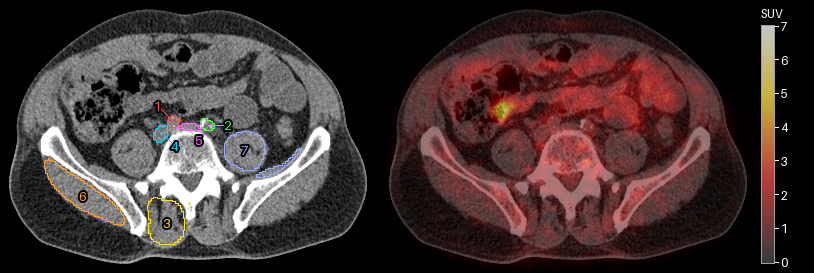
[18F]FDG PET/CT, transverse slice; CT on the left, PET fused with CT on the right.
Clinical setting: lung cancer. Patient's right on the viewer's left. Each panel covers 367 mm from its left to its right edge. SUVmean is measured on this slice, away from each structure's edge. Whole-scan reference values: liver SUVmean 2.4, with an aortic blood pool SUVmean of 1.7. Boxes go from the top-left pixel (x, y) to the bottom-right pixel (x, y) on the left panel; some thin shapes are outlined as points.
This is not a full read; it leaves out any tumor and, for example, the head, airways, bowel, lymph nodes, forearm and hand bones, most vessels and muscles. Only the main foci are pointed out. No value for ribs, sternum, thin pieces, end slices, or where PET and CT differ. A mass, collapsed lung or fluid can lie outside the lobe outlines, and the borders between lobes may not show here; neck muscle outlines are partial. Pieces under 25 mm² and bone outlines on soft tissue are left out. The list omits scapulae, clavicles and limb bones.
The slice passes through the pelvis.
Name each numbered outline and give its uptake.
1: right iliac artery
2: left iliac artery
3: right deep back muscles, SUVmean 0.7
4: right iliac vein
5: left iliac vein
6: right gluteus medius, SUVmean 0.8
7: left psoas and iliacus, SUVmean 0.7
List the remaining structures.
Left deep back muscles: (196, 201) to (230, 244); SUVmean 0.9
Left gluteus medius: (253, 157) to (327, 224); SUVmean 0.7
Right psoas: (113, 131) to (154, 173); SUVmean 0.8
Right iliacus: (78, 155) to (120, 179)
Left hip bone: outline (318, 126) (329, 135) (329, 147) (268, 194) (250, 215) (246, 227) (238, 233) (233, 214) (241, 205) (247, 186) (253, 180) (275, 177) (286, 171) (304, 151) (313, 129); SUVmean 1.3
Right hip bone: outline (53, 125) (60, 129) (70, 154) (88, 172) (102, 180) (124, 183) (146, 218) (140, 236) (131, 233) (124, 212) (104, 191) (49, 154) (42, 153) (42, 135); SUVmean 1.3
Sacrum: (135, 181) to (147, 193) and (231, 181) to (238, 191)
Vertebra: (148, 131) to (230, 217); SUVmean 1.7
There is increased uptake outside the named organs at (115, 102) to (130, 119) (peak SUV 5.8 in this picture).